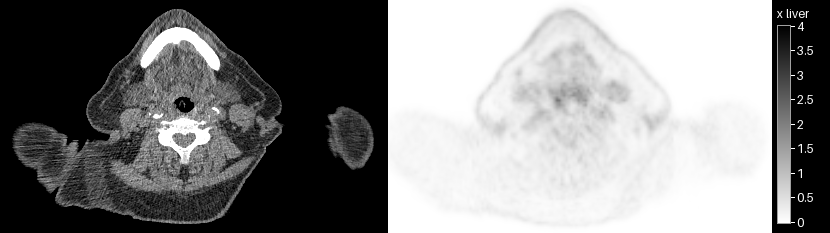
18F-FDG PET/CT, axial slice; left: CT; right: PET, darker meaning more uptake.
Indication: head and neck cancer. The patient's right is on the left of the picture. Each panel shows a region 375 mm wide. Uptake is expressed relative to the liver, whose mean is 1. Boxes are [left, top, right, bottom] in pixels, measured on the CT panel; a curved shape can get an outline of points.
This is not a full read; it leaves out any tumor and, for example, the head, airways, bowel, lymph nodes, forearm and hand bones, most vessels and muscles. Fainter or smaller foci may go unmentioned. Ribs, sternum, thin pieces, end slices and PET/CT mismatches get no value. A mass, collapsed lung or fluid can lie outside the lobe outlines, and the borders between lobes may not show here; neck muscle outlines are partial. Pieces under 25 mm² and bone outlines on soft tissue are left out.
Level of the middle cervical spine.
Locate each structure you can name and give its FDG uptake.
Cervical vertebra: [158, 118, 209, 163]; mean uptake 0.5 times the liver's
Focal uptake at the level of the middle of the neck, right of the midline, in front of the spine, at [166, 96, 173, 106]: peak uptake 2.2 times the liver's mean. There is a focus of increased uptake at the level of the middle of the neck, near the midline, in front of the spine (peak uptake 1.7 times the liver's mean), at [182, 87, 198, 101]. There is a focus of increased uptake at the level of the middle of the neck, near the midline, in front of the spine (peak uptake 1.6 times the liver's mean), at [172, 89, 177, 96].